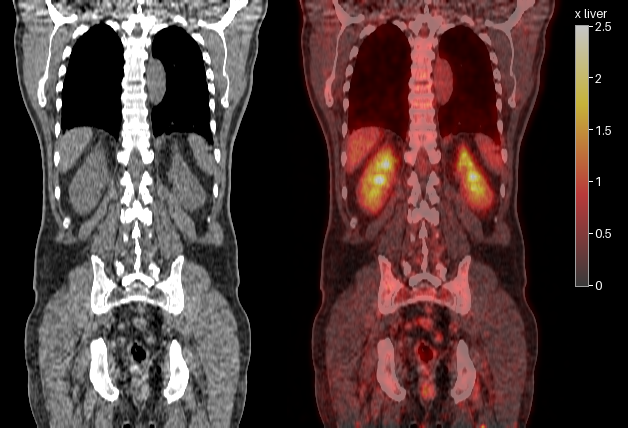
[18F]FDG PET/CT, coronal reformat; CT on the left, PET fused with CT on the right.
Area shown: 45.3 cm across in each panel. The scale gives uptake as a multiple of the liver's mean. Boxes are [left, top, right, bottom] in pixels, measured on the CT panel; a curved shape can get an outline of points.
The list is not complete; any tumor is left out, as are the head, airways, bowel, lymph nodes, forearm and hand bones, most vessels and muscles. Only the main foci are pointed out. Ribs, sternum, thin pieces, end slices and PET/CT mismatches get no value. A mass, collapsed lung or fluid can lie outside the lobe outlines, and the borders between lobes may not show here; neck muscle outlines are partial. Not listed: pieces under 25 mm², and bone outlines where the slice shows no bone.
The plane lies in the back part of the trunk.
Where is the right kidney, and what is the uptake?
At [70, 150, 109, 215]; mean uptake 1.6 times the liver's.
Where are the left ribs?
At [174, 16, 185, 24] and [152, 25, 165, 33] and [194, 34, 203, 43] and [147, 37, 149, 46] and [203, 53, 209, 65] and [207, 69, 212, 80] and [208, 84, 214, 93] and [210, 100, 214, 111] and [211, 122, 215, 133] and [215, 150, 219, 161] and [150, 150, 153, 161] and [214, 184, 217, 196].
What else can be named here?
Left deep back muscles: [144, 203, 181, 261] and [144, 0, 162, 18] and [145, 259, 148, 265]; mean uptake 0.3 times the liver's
Left upper lobe: [155, 25, 202, 61]; mean uptake 0.3 times the liver's
Left hip bone: [163, 341, 187, 402]; mean uptake 0.4 times the liver's
Right upper lobe: [69, 25, 116, 65]; mean uptake 0.3 times the liver's
Right scapula: outline 45,0 50,0 51,5 58,12 61,12 62,16 75,16 76,21 67,21 66,24 60,24 53,34 50,41 47,77 43,87 45,102 44,105 40,105 38,96 39,81 45,74 51,34 54,30 54,22; mean uptake 0.4 times the liver's
Spleen: [188, 134, 213, 174]; mean uptake 0.9 times the liver's
Left gluteus maximus: [199, 294, 237, 427]; mean uptake 0.3 times the liver's
Left gluteus medius: [183, 259, 211, 318]; mean uptake 0.2 times the liver's
Right deep back muscles: [93, 209, 130, 268] and [116, 0, 135, 18]; mean uptake 0.3 times the liver's
Right hip bone: [89, 337, 117, 399]; mean uptake 0.6 times the liver's
Aorta: [147, 56, 165, 105]; mean uptake 0.7 times the liver's
Right gluteus medius: [69, 259, 92, 324]; mean uptake 0.3 times the liver's
Right ribs: [108, 22, 119, 30] and [73, 25, 86, 36] and [122, 34, 126, 46] and [63, 47, 69, 58] and [59, 66, 64, 77] and [56, 81, 61, 93] and [56, 100, 61, 111] and [56, 125, 58, 136] and [54, 153, 58, 165] and [117, 153, 121, 161] and [55, 187, 58, 199] and [64, 219, 68, 227]
Left kidney: [168, 159, 204, 208]; mean uptake 1.5 times the liver's
Vertebrae (parts of 17 levels): [137, 0, 143, 2] and [137, 6, 140, 11] and [129, 16, 147, 24] and [122, 22, 135, 40] and [139, 22, 149, 40] and [125, 41, 146, 55] and [124, 56, 144, 68] and [123, 69, 143, 80] and [123, 84, 143, 96] and [123, 100, 146, 111] and [123, 116, 148, 127] and [122, 131, 149, 146] and [122, 150, 129, 165] and [140, 150, 148, 161] and outline 125,172 127,172 127,174 129,175 132,187 130,199 129,187 126,183 121,183 and [140, 172, 151, 196] and [121, 187, 128, 205] and [144, 187, 151, 202] and [125, 200, 147, 221] and [120, 209, 124, 221] and [147, 212, 151, 224] and [132, 222, 139, 236] and [135, 241, 140, 255] and [134, 256, 139, 271] and [150, 262, 154, 268] and [121, 266, 123, 271]; mean uptake 0.8 times the liver's
Left ilium: [165, 256, 183, 315]; mean uptake 0.7 times the liver's
Liver: [59, 128, 92, 171]; mean uptake on this slice 1.0 times the whole liver's mean
Sacrum: [105, 269, 168, 311]; mean uptake 0.7 times the liver's
Left scapula: outline 230,0 247,0 247,2 246,5 243,5 242,8 235,12 229,24 223,28 223,40 226,47 224,71 228,78 228,90 227,105 222,105 221,100 227,90 227,78 224,77 223,71 224,44 217,30 205,27 204,24 199,24 199,22 205,22 206,25 215,25 216,22 220,22 228,11; mean uptake 0.3 times the liver's
Left lower lobe: [152, 41, 211, 140]; mean uptake 0.3 times the liver's
Right gluteus maximus: [40, 291, 73, 427]; mean uptake 0.3 times the liver's
Right lower lobe: [62, 37, 123, 136]; mean uptake 0.3 times the liver's
Right ilium: [91, 256, 109, 315]; mean uptake 0.7 times the liver's
On PET there is increased uptake at [183, 172, 190, 180], in or next to the left kidney (peak over 2.5 x liver, where the scale ends). On PET there is increased uptake at [87, 175, 97, 183] and [92, 159, 102, 168], in or next to the right kidney (brightest of these: peak over 2.5 x liver, where the scale ends).